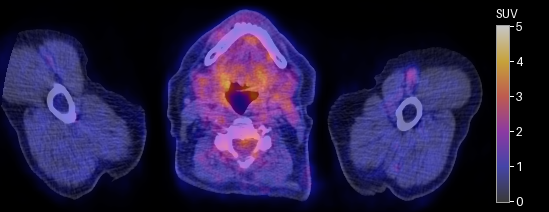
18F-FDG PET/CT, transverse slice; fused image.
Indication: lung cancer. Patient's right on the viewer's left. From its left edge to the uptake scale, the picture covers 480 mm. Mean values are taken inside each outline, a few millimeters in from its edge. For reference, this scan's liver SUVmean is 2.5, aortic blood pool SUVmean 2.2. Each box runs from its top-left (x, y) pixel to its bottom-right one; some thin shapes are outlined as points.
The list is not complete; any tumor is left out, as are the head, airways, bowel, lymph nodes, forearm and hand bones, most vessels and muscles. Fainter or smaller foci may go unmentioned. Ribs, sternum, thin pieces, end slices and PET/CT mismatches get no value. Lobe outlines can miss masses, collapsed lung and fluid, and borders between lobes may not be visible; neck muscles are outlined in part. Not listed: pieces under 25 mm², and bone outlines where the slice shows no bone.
Level of the middle cervical spine.
The left humerus is at (396, 96) to (422, 130), SUVmean 0.7. Right humerus (47, 83) to (75, 122): SUVmean 0.9. Cervical vertebrae (parts of three levels) at (234, 117) to (250, 122) and (215, 125) to (270, 156) and (258, 126) to (270, 133) and (263, 137) to (270, 142) and (240, 157) to (253, 167).
Focal uptake at the level of the middle of the neck, right of the midline, in front of the spine, at (222, 76) to (228, 89): peak SUV 3.8 in this picture.